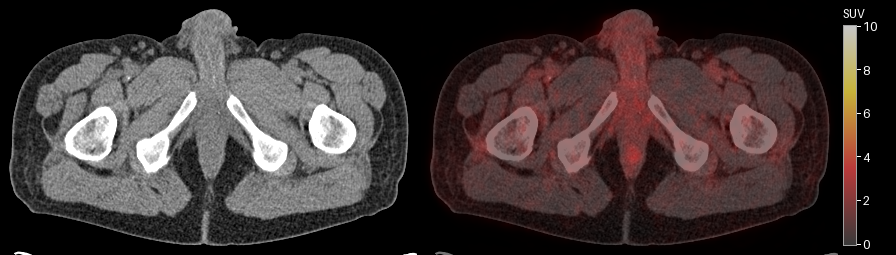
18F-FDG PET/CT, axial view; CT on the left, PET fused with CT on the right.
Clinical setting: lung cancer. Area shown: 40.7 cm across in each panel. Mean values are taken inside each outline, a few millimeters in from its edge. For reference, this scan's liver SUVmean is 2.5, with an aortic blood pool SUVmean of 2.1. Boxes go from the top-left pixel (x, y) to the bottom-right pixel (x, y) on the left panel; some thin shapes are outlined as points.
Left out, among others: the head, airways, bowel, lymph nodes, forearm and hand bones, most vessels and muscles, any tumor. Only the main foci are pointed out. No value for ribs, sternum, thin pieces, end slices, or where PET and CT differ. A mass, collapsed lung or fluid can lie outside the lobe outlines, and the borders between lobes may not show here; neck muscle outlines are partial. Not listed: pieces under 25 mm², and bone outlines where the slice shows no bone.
Pelvic level.
[{"structure": "left gluteus maximus", "location": "(231, 159) to (368, 216)", "uptake": "mean SUV 0.6"}, {"structure": "right gluteus maximus", "location": "(47, 159) to (186, 212)", "uptake": "mean SUV 0.6"}, {"structure": "left iliopsoas muscle", "location": "(303, 82) to (327, 105)", "uptake": "mean SUV 1.0"}, {"structure": "right iliopsoas muscle", "location": "(94, 80) to (122, 104)", "uptake": "mean SUV 0.9"}, {"structure": "left ischiopubic ramus and ischium", "location": "outline (229, 94) (239, 100) (261, 133) (285, 143) (286, 155) (279, 167) (264, 170) (255, 162) (251, 140) (227, 107)", "uptake": "mean SUV 1.1"}, {"structure": "right ischiopubic ramus and ischium", "location": "outline (191, 93) (196, 96) (194, 107) (168, 134) (168, 159) (156, 172) (147, 172) (138, 159) (137, 143) (156, 136) (170, 125) (184, 99)", "uptake": "mean SUV 1.1"}, {"structure": "left femur", "location": "(309, 104) to (356, 154)", "uptake": "mean SUV 1.1"}, {"structure": "right femur", "location": "(64, 107) to (116, 161)", "uptake": "mean SUV 1.0"}]